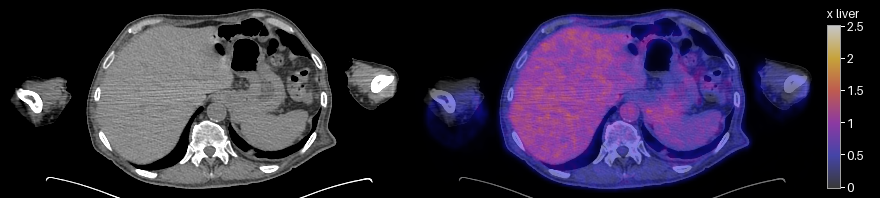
PET/CT with FDG, transverse slice; CT on the left, PET fused with CT on the right.
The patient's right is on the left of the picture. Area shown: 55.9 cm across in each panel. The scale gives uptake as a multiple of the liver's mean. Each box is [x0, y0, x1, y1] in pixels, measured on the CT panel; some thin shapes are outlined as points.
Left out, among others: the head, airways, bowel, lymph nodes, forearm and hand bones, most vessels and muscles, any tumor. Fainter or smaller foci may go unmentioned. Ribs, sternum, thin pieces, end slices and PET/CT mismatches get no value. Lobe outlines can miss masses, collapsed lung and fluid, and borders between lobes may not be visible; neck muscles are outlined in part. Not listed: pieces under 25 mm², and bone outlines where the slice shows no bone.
Level of the lung bases and upper abdomen.
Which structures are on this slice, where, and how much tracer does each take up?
The liver is at [98, 26, 234, 162], mean uptake on this slice 1.0 times the whole liver's mean. The left lower lobe is at outline 318,112 313,131 301,147 277,158 257,157 245,152 234,143 228,131 231,125 233,130 248,144 262,150 279,150 299,142 306,136. Right lower lobe, outline 201,106 202,110 192,118 189,125 186,150 175,164 157,169 144,169 134,165 147,165 167,155 176,146 190,118, mean uptake 0.4 times the liver's. The left upper lobe is at [275, 31, 307, 56]. Spleen [240, 110, 306, 148]: mean uptake 0.8 times the liver's. Stomach, [215, 38, 284, 122], mean uptake 0.6 times the liver's. Aorta, [206, 103, 226, 121], mean uptake 1.0 times the liver's. Inferior vena cava: [191, 98, 201, 105]. Left deep back muscles, [216, 160, 255, 178], mean uptake 0.4 times the liver's. The right deep back muscles are at [169, 164, 207, 179], mean uptake 0.5 times the liver's. Left humerus [371, 75, 393, 92]: mean uptake 0.4 times the liver's. Right humerus, [18, 89, 42, 112], mean uptake 0.4 times the liver's. Vertebra, [191, 121, 227, 165], mean uptake 0.6 times the liver's. The right ribs are at [104, 52, 113, 67] and [94, 88, 99, 99] and [99, 132, 110, 148] and [180, 146, 193, 163] and [135, 169, 156, 177]. The left ribs are at [311, 54, 320, 67] and [321, 92, 326, 106] and [303, 132, 316, 151] and [225, 141, 236, 156] and [260, 166, 278, 171].